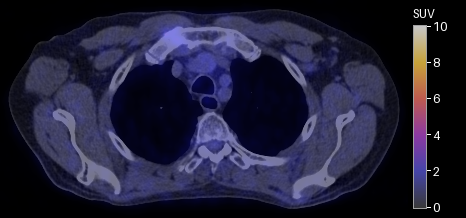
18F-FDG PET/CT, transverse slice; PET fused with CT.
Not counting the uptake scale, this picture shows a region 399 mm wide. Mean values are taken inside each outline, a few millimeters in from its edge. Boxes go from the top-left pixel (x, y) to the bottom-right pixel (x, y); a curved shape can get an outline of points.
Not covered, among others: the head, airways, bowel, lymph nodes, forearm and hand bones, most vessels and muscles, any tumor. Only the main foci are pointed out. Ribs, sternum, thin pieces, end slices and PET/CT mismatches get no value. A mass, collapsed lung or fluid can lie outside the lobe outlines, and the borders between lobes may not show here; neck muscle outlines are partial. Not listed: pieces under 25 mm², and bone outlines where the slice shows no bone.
The slice passes through the chest.
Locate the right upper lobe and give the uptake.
At (112, 63) to (201, 162); SUVmean 0.4.
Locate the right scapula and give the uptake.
Outline (58, 109) (73, 117) (76, 145) (88, 159) (111, 172) (119, 186) (117, 192) (107, 182) (95, 180) (85, 184) (78, 179) (82, 162) (68, 128) (53, 116); SUVmean 0.7.
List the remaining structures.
Left ribs: (240, 35) to (259, 61) and (283, 57) to (305, 85) and (302, 115) to (315, 141) and outline (231, 136) (240, 146) (253, 154) (282, 158) (284, 161) (281, 164) (250, 163) (232, 146)
Right deep back muscles: (180, 162) to (210, 182); SUVmean 0.8
Left upper lobe: (223, 58) to (305, 154); SUVmean 0.5
Sternum: (175, 26) to (228, 47)
Left deep back muscles: (219, 162) to (247, 182); SUVmean 0.9
Left scapula: outline (350, 111) (354, 117) (343, 126) (340, 146) (327, 167) (327, 174) (333, 181) (326, 186) (306, 187) (301, 196) (296, 197) (295, 184) (318, 172) (335, 150) (338, 141) (336, 119); SUVmean 0.7
Right ribs: (146, 38) to (168, 64) and outline (131, 57) (133, 57) (131, 58) (131, 64) (124, 79) (112, 93) (109, 91) (109, 86) (115, 72) and (109, 132) to (133, 159) and (188, 144) to (196, 158)
Vertebrae (parts of two levels): (197, 112) to (230, 141) and (199, 145) to (230, 161) and (229, 154) to (248, 168) and (186, 157) to (201, 171); SUVmean 1.1